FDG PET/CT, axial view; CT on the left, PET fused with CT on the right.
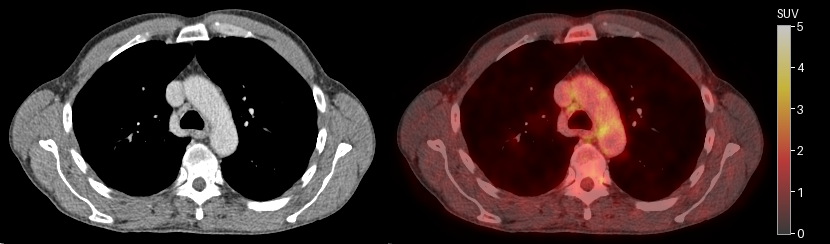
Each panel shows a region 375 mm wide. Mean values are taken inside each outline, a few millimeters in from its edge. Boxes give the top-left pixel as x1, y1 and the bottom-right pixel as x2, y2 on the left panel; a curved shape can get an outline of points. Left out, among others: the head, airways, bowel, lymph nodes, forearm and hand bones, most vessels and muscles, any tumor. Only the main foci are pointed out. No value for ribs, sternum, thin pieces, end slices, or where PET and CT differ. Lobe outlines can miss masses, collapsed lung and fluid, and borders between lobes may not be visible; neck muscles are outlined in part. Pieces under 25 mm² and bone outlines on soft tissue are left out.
The slice passes through the chest.
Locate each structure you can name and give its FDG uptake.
Lower lobe of the left lung x1=221 y1=144 x2=311 y2=200: mean SUV 0.5. The lower lobe of the right lung is at x1=102 y1=144 x2=186 y2=195, mean SUV 0.6. Upper lobe of the left lung, x1=195 y1=38 x2=317 y2=151, mean SUV 0.4. The upper lobe of the right lung is at x1=73 y1=42 x2=192 y2=179, mean SUV 0.5. Aorta x1=184 y1=76 x2=237 y2=155: mean SUV 2.0. The left paraspinal muscles are at x1=204 y1=198 x2=237 y2=220, mean SUV 0.9. Right paraspinal muscles, x1=159 y1=198 x2=194 y2=218, mean SUV 0.9. The left scapula is at outline 341,143 348,144 350,149 337,159 323,189 293,221 288,220 289,216 317,194 332,169 337,148. Right scapula: outline 49,139 57,148 59,168 66,181 99,212 110,217 110,221 90,217 91,207 71,191 57,169 55,156 39,142. Sternum at x1=178 y1=23 x2=207 y2=41. Vertebrae (parts of two levels): x1=192 y1=144 x2=206 y2=149 and x1=175 y1=155 x2=220 y2=203 and x1=196 y1=209 x2=201 y2=218. Right ribs at x1=108 y1=38 x2=138 y2=60 and x1=64 y1=104 x2=71 y2=132 and x1=72 y1=152 x2=84 y2=172 and x1=178 y1=169 x2=186 y2=183 and x1=90 y1=179 x2=109 y2=197. The left ribs are at x1=313 y1=87 x2=325 y2=112 and x1=316 y1=130 x2=325 y2=152 and x1=302 y1=167 x2=314 y2=186 and x1=216 y1=172 x2=221 y2=182 and x1=246 y1=199 x2=286 y2=210.